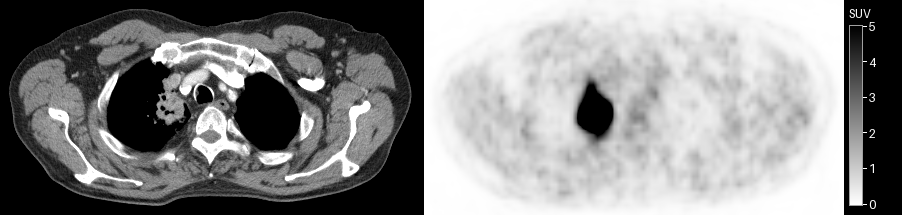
FDG PET/CT, axial view; CT on the left, PET in inverted gray scale on the right.
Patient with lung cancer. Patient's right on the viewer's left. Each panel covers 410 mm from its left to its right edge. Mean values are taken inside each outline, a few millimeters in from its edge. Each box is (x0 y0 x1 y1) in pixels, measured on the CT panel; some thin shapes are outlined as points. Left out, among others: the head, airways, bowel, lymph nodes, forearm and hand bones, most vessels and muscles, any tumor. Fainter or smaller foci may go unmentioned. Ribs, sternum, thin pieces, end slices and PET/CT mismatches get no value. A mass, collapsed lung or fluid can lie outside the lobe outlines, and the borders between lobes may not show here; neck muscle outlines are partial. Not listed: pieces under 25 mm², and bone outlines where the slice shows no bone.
Chest.
Left upper lobe, (235 73 299 149), SUVmean 0.5. Right upper lobe, (109 61 168 151), SUVmean 0.7. Left deep back muscles, (215 154 248 177), SUVmean 0.8. Right deep back muscles (170 152 205 177): SUVmean 1.1. Left scapula, outline 364,101 369,103 369,108 357,117 355,134 346,152 357,169 343,175 341,163 335,161 309,175 287,179 289,175 318,168 345,145 350,134 350,108, SUVmean 0.9. Right scapula outline 51,108 67,114 69,139 95,169 114,178 132,179 140,184 102,176 90,182 79,180 76,175 85,172 86,164 67,140 65,125 50,115: SUVmean 0.9. Sternum at (178 38 238 62). The vertebra is at (192 107 246 162), SUVmean 1.8. Right ribs: (152 44 166 62) and (98 73 117 108) and (101 130 132 157) and (165 151 174 159). The left ribs are at outline 252,49 271,61 283,83 267,71 250,69 254,58 249,51 and (301 113 312 139) and (230 123 239 135) and (259 154 291 163).
Increased uptake in the chest, right of the midline, next to the right upper lobe covers (153 81 189 139) (peak above SUV 5, the top of the scale).